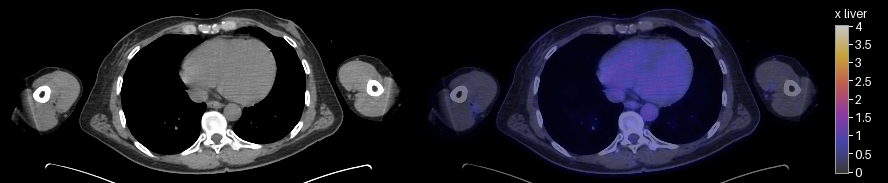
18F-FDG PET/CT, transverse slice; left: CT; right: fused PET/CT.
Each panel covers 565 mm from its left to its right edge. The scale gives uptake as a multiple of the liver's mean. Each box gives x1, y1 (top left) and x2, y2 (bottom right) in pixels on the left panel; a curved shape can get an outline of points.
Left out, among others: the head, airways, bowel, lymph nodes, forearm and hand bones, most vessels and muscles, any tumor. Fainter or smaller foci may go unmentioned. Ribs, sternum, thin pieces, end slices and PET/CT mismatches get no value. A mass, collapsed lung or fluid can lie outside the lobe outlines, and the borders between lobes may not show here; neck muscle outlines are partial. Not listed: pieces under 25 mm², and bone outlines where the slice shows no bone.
The slice passes through the chest.
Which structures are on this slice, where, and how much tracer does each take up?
[{"structure": "left lower lobe", "location": "x1=234 y1=57 x2=304 y2=143", "uptake": "mean uptake 0.2 times the liver's"}, {"structure": "right lower lobe", "location": "x1=121 y1=64 x2=204 y2=154", "uptake": "mean uptake 0.2 times the liver's"}, {"structure": "right middle lobe", "location": "x1=128 y1=35 x2=202 y2=70", "uptake": "mean uptake 0.1 times the liver's"}, {"structure": "left upper lobe", "location": "outline 246,27 262,30 273,37 282,39 293,49 295,56 283,59 277,64 272,49 260,38 236,31", "uptake": "mean uptake 0.1 times the liver's"}, {"structure": "myocardium", "location": "outline 255,39 270,47 277,65 277,72 267,95 256,102 245,104 227,97 219,87 218,79 237,49 247,41", "uptake": "mean uptake 0.7 times the liver's"}, {"structure": "right atrium", "location": "x1=180 y1=57 x2=216 y2=96", "uptake": "mean uptake 0.9 times the liver's"}, {"structure": "left ventricle", "location": "x1=225 y1=44 x2=270 y2=97", "uptake": "mean uptake 0.9 times the liver's"}, {"structure": "right ventricle", "location": "x1=192 y1=37 x2=248 y2=79", "uptake": "mean uptake 0.8 times the liver's"}, {"structure": "aorta", "location": "x1=223 y1=103 x2=240 y2=121", "uptake": "mean uptake 1.0 times the liver's"}, {"structure": "inferior vena cava", "location": "x1=188 y1=91 x2=206 y2=102"}, {"structure": "left deep back muscles", "location": "x1=221 y1=147 x2=256 y2=161", "uptake": "mean uptake 0.3 times the liver's"}, {"structure": "right deep back muscles", "location": "x1=185 y1=148 x2=214 y2=165", "uptake": "mean uptake 0.3 times the liver's"}, {"structure": "left humerus", "location": "x1=367 y1=80 x2=383 y2=95", "uptake": "mean uptake 0.1 times the liver's"}, {"structure": "right humerus", "location": "x1=33 y1=86 x2=50 y2=102", "uptake": "mean uptake 0.2 times the liver's"}, {"structure": "sternum", "location": "x1=204 y1=25 x2=217 y2=32"}, {"structure": "vertebrae (parts of two levels)", "location": "outline 208,112 221,114 225,120 225,135 237,148 234,148 230,142 221,141 223,135 216,131 210,135 212,143 204,143 207,132 222,127 221,124 211,124 207,120 203,126 202,117 and x1=210 y1=143 x2=225 y2=152"}, {"structure": "right ribs", "location": "x1=128 y1=47 x2=138 y2=58 and x1=116 y1=78 x2=122 y2=93 and x1=120 y1=111 x2=125 y2=127 and x1=183 y1=133 x2=205 y2=154 and x1=135 y1=143 x2=154 y2=156"}, {"structure": "left ribs", "location": "x1=284 y1=36 x2=295 y2=47 and x1=302 y1=60 x2=308 y2=74 and x1=305 y1=91 x2=308 y2=106 and x1=291 y1=123 x2=302 y2=137 and outline 228,129 240,139 259,146 240,146 228,135"}]